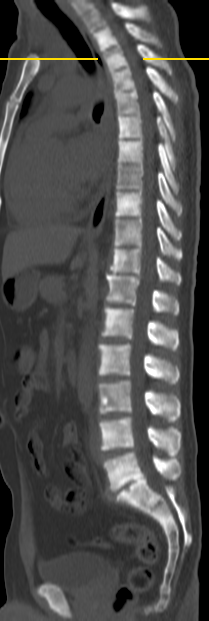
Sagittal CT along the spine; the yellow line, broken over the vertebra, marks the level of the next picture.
The slice is at T3.
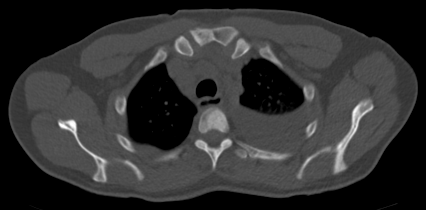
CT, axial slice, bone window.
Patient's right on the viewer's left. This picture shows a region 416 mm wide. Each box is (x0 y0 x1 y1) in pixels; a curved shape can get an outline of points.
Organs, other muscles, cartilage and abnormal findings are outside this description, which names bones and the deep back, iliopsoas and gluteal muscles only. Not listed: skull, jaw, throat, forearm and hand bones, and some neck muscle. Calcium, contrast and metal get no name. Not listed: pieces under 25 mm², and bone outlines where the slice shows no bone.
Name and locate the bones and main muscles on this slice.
T3 at (198 109 228 132) and outline 196,141 205,142 212,148 217,148 223,142 224,144 231,142 231,144 218,155 213,166 212,158 203,149 195,146. Part of T4 at (236 148 246 157). Left rib 1 at (260 47 282 67). The left rib 2 is at (303 85 313 101). Left rib 3 at (306 121 316 138). Left rib 4: (239 143 290 159). Right rib 1: (145 50 165 70). The right rib 2 is at (115 97 125 115). Right rib 3: (117 134 134 152). Right rib 4: (161 151 178 159). The sternum is at (189 26 239 45). Left clavicle: (231 38 251 58). Right clavicle: (172 35 193 55). Left scapula: outline 363,98 370,98 373,107 360,119 344,151 345,168 334,173 332,156 322,153 307,164 299,177 298,171 308,156 325,146 334,145 346,133 352,110. The right scapula is at outline 60,119 75,121 78,138 86,148 103,158 129,159 141,170 143,179 137,181 130,168 116,162 107,166 105,181 94,179 97,168 94,160 69,131 59,126. Left paraspinal muscles: (220 151 250 173). The right paraspinal muscles are at (177 151 210 173).